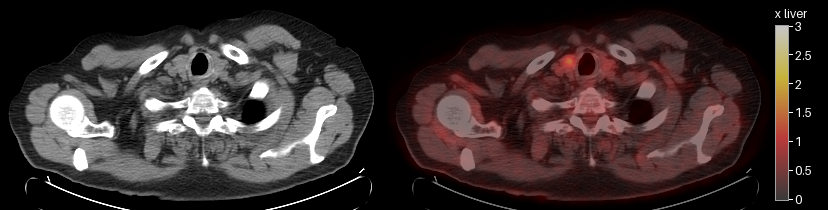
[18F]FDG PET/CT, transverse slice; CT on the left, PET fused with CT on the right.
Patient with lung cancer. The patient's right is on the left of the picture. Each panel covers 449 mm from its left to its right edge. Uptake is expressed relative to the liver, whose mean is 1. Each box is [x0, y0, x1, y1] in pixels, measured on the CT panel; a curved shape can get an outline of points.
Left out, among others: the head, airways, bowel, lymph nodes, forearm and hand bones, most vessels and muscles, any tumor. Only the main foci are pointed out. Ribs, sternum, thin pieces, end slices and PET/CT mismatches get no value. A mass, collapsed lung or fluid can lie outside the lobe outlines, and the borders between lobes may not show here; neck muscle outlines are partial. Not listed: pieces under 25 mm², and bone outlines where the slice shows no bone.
Level of the thoracic inlet.
| Structure | Location | Uptake |
|---|---|---|
| left upper lobe | [242, 100, 262, 123] | - |
| left thyroid lobe | [214, 63, 222, 77] | - |
| right thyroid lobe | [176, 61, 186, 79] | - |
| left deep back muscles | [208, 133, 235, 160] | mean uptake 0.4 times the liver's |
| right deep back muscles | [170, 130, 197, 159] | mean uptake 0.3 times the liver's |
| left clavicle | [223, 45, 248, 63] | - |
| right clavicle | [140, 52, 166, 73] | - |
| right humerus | [50, 95, 86, 132] | mean uptake 0.2 times the liver's |
| left scapula | outline 325,105 335,106 335,111 321,124 315,145 316,152 322,156 321,160 313,162 309,147 303,142 291,147 284,154 263,155 268,151 278,151 307,135 313,127 318,109 | mean uptake 0.3 times the liver's |
| right scapula | [68, 118, 113, 137] and [73, 148, 87, 169] | mean uptake 0.3 times the liver's |
| vertebrae (parts of three levels) | [194, 88, 211, 95] and [187, 97, 217, 113] and [211, 116, 232, 134] and [183, 117, 214, 134] and [186, 117, 193, 120] and [170, 124, 184, 133] and [203, 158, 207, 165] | mean uptake 0.5 times the liver's |
| right ribs | [145, 99, 187, 111] and [157, 121, 172, 130] | - |
| left ribs | [250, 83, 266, 99] and [220, 101, 228, 106] and [254, 110, 279, 130] and [227, 119, 244, 129] | - |